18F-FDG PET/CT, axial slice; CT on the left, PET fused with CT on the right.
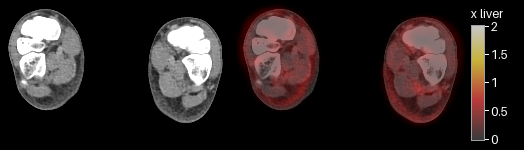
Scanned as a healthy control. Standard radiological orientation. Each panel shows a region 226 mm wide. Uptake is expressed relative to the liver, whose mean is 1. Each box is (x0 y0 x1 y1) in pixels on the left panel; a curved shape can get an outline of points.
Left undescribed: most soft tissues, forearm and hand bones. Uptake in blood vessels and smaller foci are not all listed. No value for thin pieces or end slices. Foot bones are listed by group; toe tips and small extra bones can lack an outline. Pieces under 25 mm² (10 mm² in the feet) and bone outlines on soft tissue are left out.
The slice passes through the ankles or feet.
[{"structure": "left tarsal bones", "location": "(166 25 211 85)", "uptake": "mean uptake 0.2 times the liver's"}, {"structure": "right tarsal bones", "location": "(17 16 60 78)", "uptake": "mean uptake 0.2 times the liver's"}]